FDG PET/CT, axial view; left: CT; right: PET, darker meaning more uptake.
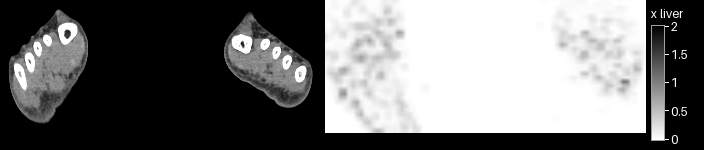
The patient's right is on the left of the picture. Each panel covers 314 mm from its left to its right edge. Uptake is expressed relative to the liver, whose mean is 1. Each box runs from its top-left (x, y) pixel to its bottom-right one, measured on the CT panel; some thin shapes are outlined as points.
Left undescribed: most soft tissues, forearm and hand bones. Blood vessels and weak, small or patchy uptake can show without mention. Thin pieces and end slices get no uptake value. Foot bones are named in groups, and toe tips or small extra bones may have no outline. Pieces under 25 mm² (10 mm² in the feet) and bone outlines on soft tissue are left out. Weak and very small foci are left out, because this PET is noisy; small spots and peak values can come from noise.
The slice passes through the ankles or feet.
Outlined structures:
Left metatarsal bones: (232, 34) to (251, 53) and (295, 66) to (305, 81) and (282, 55) to (291, 68) and (272, 47) to (280, 58) and (260, 39) to (269, 49); mean uptake 0.3 times the liver's
Right metatarsal bones: (58, 22) to (76, 44) and (25, 42) to (41, 71) and (14, 64) to (26, 89) and (43, 35) to (51, 45); mean uptake 0.3 times the liver's